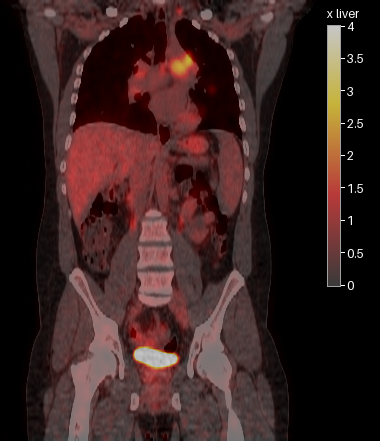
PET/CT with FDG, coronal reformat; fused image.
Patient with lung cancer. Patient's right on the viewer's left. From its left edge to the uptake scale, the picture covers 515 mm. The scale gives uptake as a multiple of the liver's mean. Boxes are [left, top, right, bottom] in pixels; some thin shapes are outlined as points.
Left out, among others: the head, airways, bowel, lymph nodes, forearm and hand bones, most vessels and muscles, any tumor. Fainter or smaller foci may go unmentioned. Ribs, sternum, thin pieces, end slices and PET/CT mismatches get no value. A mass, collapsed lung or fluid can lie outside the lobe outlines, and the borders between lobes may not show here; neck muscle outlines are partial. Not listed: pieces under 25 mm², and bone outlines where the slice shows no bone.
The plane lies in the middle of the trunk.
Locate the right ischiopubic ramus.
At [130, 394, 138, 409].
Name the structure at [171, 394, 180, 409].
Left ischiopubic ramus.
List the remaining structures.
Liver: [67, 122, 140, 227] and [145, 138, 157, 159]; mean uptake on this slice 1.1 times the whole liver's mean
Right clavicle: [107, 6, 115, 15]
Left iliopsoas muscle: [173, 231, 224, 324]; about 0.2 x liver
Left iliac bone and acetabulum: outline 231,272 238,272 240,277 243,278 243,284 228,300 221,319 219,340 222,349 220,352 212,352 211,349 201,359 194,359 190,377 187,374 187,363 196,328 207,322 218,306; about 0.4 x liver
Left ribs: [192, 22, 199, 27] and [209, 31, 217, 43] and [227, 50, 232, 58] and [232, 69, 238, 77] and [234, 84, 238, 93] and [239, 100, 243, 108] and [239, 119, 244, 130] and [244, 141, 248, 155] and [245, 169, 249, 180] and [243, 191, 246, 202]
Left gluteus minimus: [222, 303, 240, 359]; about 0.2 x liver
Upper lobe of the right lung: [80, 16, 153, 93]; about 0.3 x liver
Left humerus: [261, 13, 271, 21] and [269, 0, 274, 5]
Right iliac bone and acetabulum: outline 74,269 79,269 82,272 88,285 90,296 93,297 96,306 108,319 112,319 115,322 123,360 123,377 119,377 118,362 114,362 113,359 106,356 105,352 94,352 93,349 90,349 95,337 93,319 87,303 75,290 70,280 70,275; about 0.5 x liver
Left atrium: [151, 91, 184, 121]; about 0.6 x liver
Right iliopsoas muscle: [86, 228, 137, 321]; about 0.3 x liver
Right humerus: [45, 9, 53, 15]
Portal or splenic vein: [187, 160, 207, 165]
Pulmonary artery: [135, 72, 167, 90] and [172, 63, 189, 77]; about 0.7 x liver away from the focus
Right ribs: [120, 19, 126, 27] and [99, 31, 108, 40] and [84, 47, 90, 58] and [77, 66, 82, 74] and [74, 81, 79, 87] and [71, 94, 77, 102] and [70, 113, 74, 124] and [66, 134, 70, 149] and [61, 163, 64, 171] and [61, 185, 65, 193]
Right gluteus medius: [52, 285, 77, 359]; about 0.3 x liver
IVC: [129, 134, 151, 212]; about 0.8 x liver
Left gluteus medius: [236, 288, 257, 352]; about 0.2 x liver
Lower lobe of the left lung: [200, 106, 240, 137]; about 0.2 x liver
Left clavicle: [201, 9, 210, 18]
Middle lobe of the right lung: [93, 88, 137, 105]
Left iliac vein: [170, 291, 187, 327]; about 0.7 x liver
Sacrum: [140, 294, 169, 306]; about 0.6 x liver
Left femur: outline 205,350 219,350 220,353 224,353 230,363 230,406 238,419 243,440 228,440 228,407 225,394 216,384 209,381 208,377 198,374 198,357; about 0.2 x liver
Upper lobe of the left lung: [176, 22, 238, 112]; about 0.3 x liver
Stomach with its contents: [171, 138, 208, 155]; about 1.1 x liver
Bladder: [133, 350, 177, 368]; peak above the display maximum of 4 x liver
Heart muscle: [176, 109, 199, 130]
Aorta: [157, 163, 169, 212] and [168, 47, 183, 58]; about 0.7 x liver
Lower lobe of the right lung: [74, 91, 156, 133]; about 0.4 x liver
Right femur: [69, 350, 115, 440]; about 0.3 x liver
Right gluteus minimus: [72, 297, 93, 352]; about 0.3 x liver
Vertebrae (parts of five levels): [156, 0, 163, 2] and [146, 210, 159, 215] and [140, 219, 169, 240] and [138, 247, 172, 268] and [138, 272, 172, 293]; about 0.7 x liver
Spleen: [214, 128, 243, 215]; about 0.6 x liver
A focus of increased uptake lies at the edge of the pulmonary artery, at [170, 53, 194, 74]; up to 2.8 x liver. Focal uptake in the chest, right of the midline, next to the pulmonary artery and the upper lobe of the right lung, at [137, 72, 143, 77]: up to 1.5 x liver. There is a focus of increased uptake in the chest, near the midline, next to the pulmonary artery (up to 1.4 x liver), at [162, 66, 163, 71].